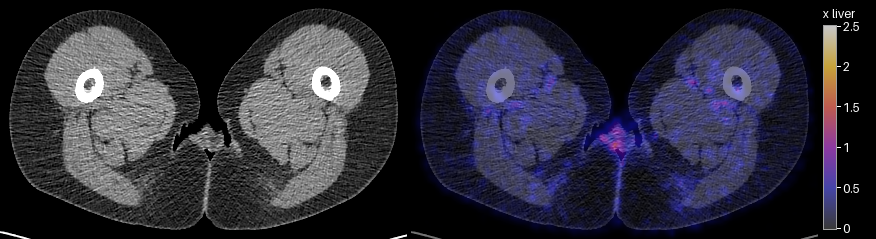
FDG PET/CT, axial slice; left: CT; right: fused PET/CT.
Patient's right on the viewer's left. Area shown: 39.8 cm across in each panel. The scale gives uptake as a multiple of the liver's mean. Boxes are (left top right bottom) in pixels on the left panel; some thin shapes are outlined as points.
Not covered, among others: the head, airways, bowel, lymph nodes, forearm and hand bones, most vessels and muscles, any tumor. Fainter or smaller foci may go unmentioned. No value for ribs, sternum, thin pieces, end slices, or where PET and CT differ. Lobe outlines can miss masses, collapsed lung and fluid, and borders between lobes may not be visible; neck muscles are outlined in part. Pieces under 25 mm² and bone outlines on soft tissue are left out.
Level of the upper thighs, below the pelvic bones.
Left gluteus maximus, (280 123 344 203), mean uptake 0.2 times the liver's. Right gluteus maximus, (65 121 137 202), mean uptake 0.2 times the liver's. Left femur, (312 66 340 100), mean uptake 0.3 times the liver's. Right femur (75 68 103 102): mean uptake 0.2 times the liver's.